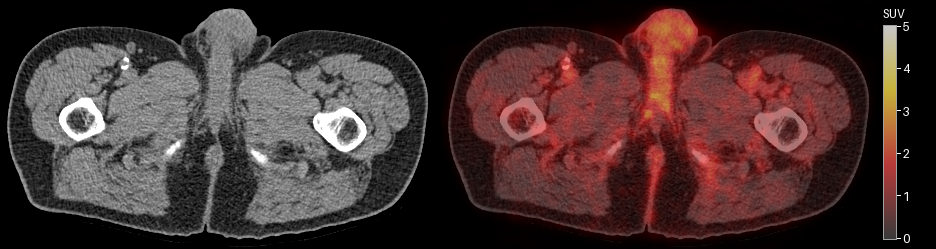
FDG PET/CT, axial view; CT on the left, PET fused with CT on the right.
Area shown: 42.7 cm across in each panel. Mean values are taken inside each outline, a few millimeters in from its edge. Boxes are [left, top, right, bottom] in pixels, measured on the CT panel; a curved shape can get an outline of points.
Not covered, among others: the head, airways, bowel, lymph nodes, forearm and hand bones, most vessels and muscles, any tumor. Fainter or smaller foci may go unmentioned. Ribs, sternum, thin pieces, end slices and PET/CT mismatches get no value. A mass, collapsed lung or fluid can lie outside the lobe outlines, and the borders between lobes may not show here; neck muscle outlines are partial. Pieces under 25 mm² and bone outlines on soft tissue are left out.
Pelvis.
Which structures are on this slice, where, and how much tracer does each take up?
Left gluteus maximus, [251, 168, 364, 221], SUVmean 0.8. Right gluteus maximus, [59, 151, 166, 212], SUVmean 0.7. Left ischium: [251, 147, 266, 163]. The right ischium is at [167, 141, 181, 155]. Left femur [314, 107, 366, 152]: SUVmean 0.8. The right femur is at [59, 97, 105, 140], SUVmean 1.1.